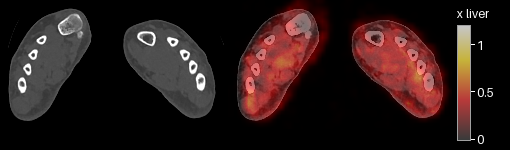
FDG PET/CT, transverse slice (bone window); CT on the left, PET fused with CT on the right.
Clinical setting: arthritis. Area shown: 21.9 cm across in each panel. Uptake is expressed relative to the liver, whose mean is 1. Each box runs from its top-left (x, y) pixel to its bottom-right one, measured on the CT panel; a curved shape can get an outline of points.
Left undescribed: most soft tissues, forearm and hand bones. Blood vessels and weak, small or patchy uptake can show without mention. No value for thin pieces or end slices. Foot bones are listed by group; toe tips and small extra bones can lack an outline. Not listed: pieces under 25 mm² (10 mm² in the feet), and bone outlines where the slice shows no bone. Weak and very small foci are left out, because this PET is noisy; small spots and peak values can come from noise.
Ankle or foot level.
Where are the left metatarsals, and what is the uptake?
Outline (168, 36) (176, 37) (181, 47) (192, 54) (205, 77) (205, 89) (202, 92) (197, 90) (196, 80) (189, 73) (179, 48) (166, 41) and (137, 31) to (158, 46); about 0.2 x liver.
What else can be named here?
Right metatarsals: outline (42, 34) (46, 36) (46, 41) (38, 47) (38, 53) (32, 62) (32, 70) (26, 80) (26, 92) (20, 93) (17, 89) (17, 80) (27, 63) (28, 53) (36, 46) (36, 39) and (57, 14) to (81, 36); about 0.2 x liver